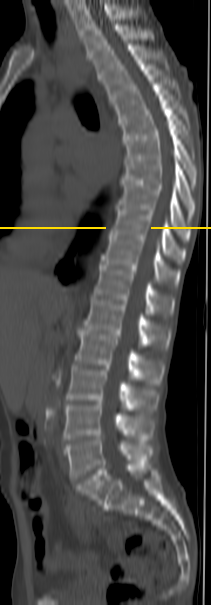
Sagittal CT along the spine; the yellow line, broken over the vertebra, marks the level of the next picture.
Level: T10.
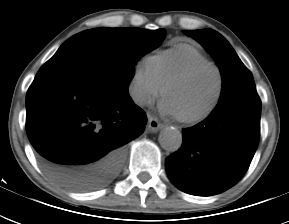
Axial CT, soft-tissue window.
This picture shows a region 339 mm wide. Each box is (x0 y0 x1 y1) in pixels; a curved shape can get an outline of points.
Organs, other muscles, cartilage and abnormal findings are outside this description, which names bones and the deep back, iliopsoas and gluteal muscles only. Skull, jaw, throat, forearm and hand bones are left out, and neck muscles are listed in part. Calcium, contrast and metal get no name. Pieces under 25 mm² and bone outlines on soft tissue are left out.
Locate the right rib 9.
At (25 146 39 171).
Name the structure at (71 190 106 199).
Right rib 10.
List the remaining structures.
Right paraspinal muscles: (106 191 139 206)
T10: (118 141 165 198)
Part of T9: (140 191 146 203)
Left paraspinal muscles: (146 192 181 208)
Left rib 6: (238 53 251 69)
Left rib 8: (261 119 266 139)
Right rib 7: (22 75 33 91)
Left rib 7: (257 86 266 102)
Left rib 9: (244 152 259 179)
Left rib 10: outline 174,188 194,197 216,196 215,199 210,202 193,202 174,194 176,192 and (159 170 168 187)
Right rib 6: (41 46 57 63)
Sternum: (149 24 156 28)
Right rib 8: (19 110 24 129)